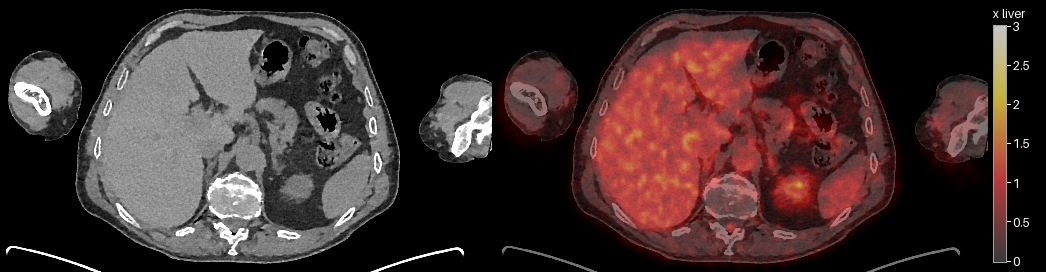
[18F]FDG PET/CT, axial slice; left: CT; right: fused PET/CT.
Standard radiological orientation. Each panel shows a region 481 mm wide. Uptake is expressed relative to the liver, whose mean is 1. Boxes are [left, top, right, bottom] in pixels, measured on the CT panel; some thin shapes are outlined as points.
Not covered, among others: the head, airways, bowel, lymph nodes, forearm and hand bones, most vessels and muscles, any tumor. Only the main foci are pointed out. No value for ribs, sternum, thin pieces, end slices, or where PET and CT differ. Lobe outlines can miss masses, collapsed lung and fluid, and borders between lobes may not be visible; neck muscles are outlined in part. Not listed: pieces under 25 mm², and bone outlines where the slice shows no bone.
Abdominal level.
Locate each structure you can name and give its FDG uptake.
Left adrenal gland at [272, 151, 284, 173]. Right adrenal gland at [204, 161, 215, 177]. The left kidney is at [281, 173, 314, 200], mean uptake 1.3 times the liver's. The liver is at [103, 29, 261, 226], mean uptake on this slice 1.0 times the whole liver's mean. Pancreas, [255, 96, 297, 144], mean uptake 0.7 times the liver's. The spleen is at [322, 155, 370, 218], mean uptake 0.8 times the liver's. Stomach, [252, 38, 291, 84], mean uptake 0.2 times the liver's. The aorta is at [236, 144, 264, 169], mean uptake 0.9 times the liver's. The inferior vena cava is at [199, 138, 224, 157], mean uptake 0.8 times the liver's. Portal and splenic vein at [186, 107, 211, 123] and [270, 125, 281, 152]. Left deep back muscles [241, 234, 307, 255]: mean uptake 0.3 times the liver's. Right deep back muscles [171, 231, 225, 252]: mean uptake 0.3 times the liver's. Left humerus [453, 96, 491, 155]: mean uptake 0.3 times the liver's. Right humerus, [14, 81, 51, 115], mean uptake 0.2 times the liver's. The vertebrae (parts of two levels) are at [209, 173, 261, 201] and [215, 222, 226, 233] and [219, 228, 246, 255], mean uptake 0.5 times the liver's. The right ribs are at [118, 68, 128, 88] and [104, 100, 111, 115] and [94, 137, 100, 158] and [115, 203, 137, 225] and [175, 226, 193, 235]. The left ribs are at [365, 86, 371, 105] and [369, 117, 376, 133] and [374, 153, 380, 172] and [335, 208, 354, 225] and [277, 231, 300, 238].